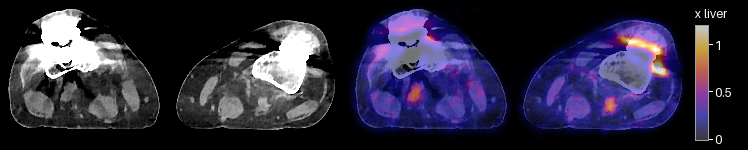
PET/CT with FDG, axial slice; CT on the left, PET fused with CT on the right.
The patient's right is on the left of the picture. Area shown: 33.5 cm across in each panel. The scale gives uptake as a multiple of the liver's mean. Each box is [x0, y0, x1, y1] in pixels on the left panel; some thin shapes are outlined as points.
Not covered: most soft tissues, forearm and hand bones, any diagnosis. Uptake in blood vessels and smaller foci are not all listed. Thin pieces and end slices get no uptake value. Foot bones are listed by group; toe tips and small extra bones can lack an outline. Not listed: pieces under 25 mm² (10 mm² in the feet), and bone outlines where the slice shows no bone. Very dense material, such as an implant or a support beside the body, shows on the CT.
The slice passes through the thighs.
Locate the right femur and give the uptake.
At [34, 20, 108, 77]; about 0.2 x liver.
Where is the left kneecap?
At [288, 29, 307, 39].
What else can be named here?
Left femur: [251, 38, 311, 93]; about 0.1 x liver outside the focus
A focus of increased uptake lies in the left thigh, next to the left femur, at [305, 58, 318, 75]; peak above the display maximum of 1.2 x liver. Focal uptake at the edge of the left femur, at [274, 37, 314, 56]: peak above the display maximum of 1.2 x liver. Blood vessels and other physiologic uptake can look like this, as can disease.